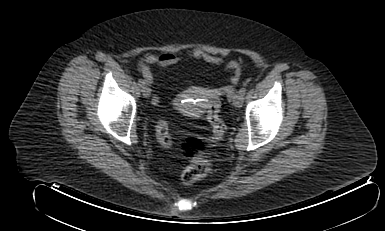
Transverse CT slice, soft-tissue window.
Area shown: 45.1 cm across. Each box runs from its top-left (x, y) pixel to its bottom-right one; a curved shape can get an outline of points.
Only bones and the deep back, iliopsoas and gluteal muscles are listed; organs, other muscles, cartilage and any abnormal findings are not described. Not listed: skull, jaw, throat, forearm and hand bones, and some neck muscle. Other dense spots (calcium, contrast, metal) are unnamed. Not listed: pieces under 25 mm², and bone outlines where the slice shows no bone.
The slice passes through the pelvis.
The left ilium and acetabulum are at (246, 82) to (281, 150). Right ilium and acetabulum: (98, 73) to (135, 143). The coccyx or lowest sacrum is at (176, 200) to (194, 209). The left gluteus maximus is at outline (319, 138) (320, 151) (307, 166) (248, 194) (234, 198) (217, 196) (217, 190) (222, 185) (251, 173) (287, 151). Right gluteus maximus at outline (64, 124) (107, 145) (135, 172) (148, 179) (158, 189) (159, 196) (153, 197) (129, 188) (81, 157) (65, 139). Left gluteus medius: (292, 81) to (322, 144). The right gluteus medius is at (59, 67) to (83, 127). Left gluteus minimus at (277, 82) to (297, 141). The right gluteus minimus is at (81, 69) to (101, 127). The left iliopsoas is at (246, 67) to (281, 100). Right iliopsoas: (105, 60) to (138, 95).